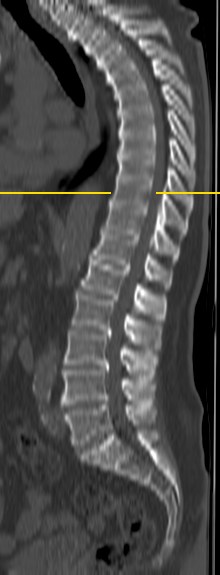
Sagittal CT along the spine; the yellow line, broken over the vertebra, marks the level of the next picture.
The line crosses the T10 vertebral body.
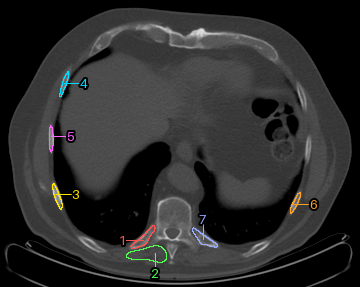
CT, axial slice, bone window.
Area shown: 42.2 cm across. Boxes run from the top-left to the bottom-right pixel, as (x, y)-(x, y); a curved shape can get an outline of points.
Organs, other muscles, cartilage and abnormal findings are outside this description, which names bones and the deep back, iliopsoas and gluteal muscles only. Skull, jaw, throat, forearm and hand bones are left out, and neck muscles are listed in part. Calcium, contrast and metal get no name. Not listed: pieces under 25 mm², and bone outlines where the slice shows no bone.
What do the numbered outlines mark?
1: right 10th rib
2: right deep back muscles
3: right 8th rib
4: right 6th rib
5: right 7th rib
6: left 8th rib
7: left 10th rib
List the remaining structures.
Part of T9: (166, 244)-(177, 258)
T10 vertebra: (149, 197)-(198, 249)
Left 6th rib: (297, 85)-(306, 110)
Left 7th rib: (305, 136)-(310, 163)
Left 9th rib: (242, 241)-(269, 256)
Right 5th rib: (89, 47)-(99, 55)
Right 9th rib: (78, 237)-(105, 252)
Sternum: (167, 33)-(197, 48)
Right scapula: (39, 182)-(46, 190)
Left deep back muscles: (176, 248)-(227, 265)